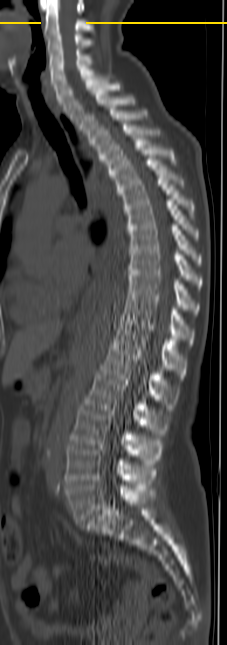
Sagittal CT along the spine; the yellow line, broken over the vertebra, marks the level of the next picture.
Level: C2.
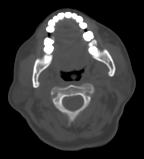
CT, axial slice, bone window.
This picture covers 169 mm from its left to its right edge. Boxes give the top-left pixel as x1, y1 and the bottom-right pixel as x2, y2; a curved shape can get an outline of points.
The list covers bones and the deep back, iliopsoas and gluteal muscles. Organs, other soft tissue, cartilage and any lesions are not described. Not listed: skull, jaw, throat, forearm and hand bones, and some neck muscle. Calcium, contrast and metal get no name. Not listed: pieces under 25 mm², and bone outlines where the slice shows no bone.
| Structure | Location |
|---|---|
| C2 vertebra | x1=51 y1=83 x2=93 y2=126 |